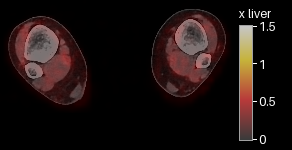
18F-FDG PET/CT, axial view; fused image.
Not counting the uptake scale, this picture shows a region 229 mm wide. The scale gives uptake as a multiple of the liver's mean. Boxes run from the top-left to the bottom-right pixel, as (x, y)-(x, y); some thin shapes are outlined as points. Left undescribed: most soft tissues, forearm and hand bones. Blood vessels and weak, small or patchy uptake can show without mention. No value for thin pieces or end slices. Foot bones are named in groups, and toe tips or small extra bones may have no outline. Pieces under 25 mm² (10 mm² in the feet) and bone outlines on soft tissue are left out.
The slice passes through the lower legs.
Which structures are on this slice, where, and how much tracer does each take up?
Left fibula at (196, 53)-(211, 68). The right fibula is at (24, 62)-(42, 78). The left tibia is at (175, 19)-(208, 55), mean uptake 0.1 times the liver's. The right tibia is at (23, 25)-(59, 64), mean uptake 0.1 times the liver's.